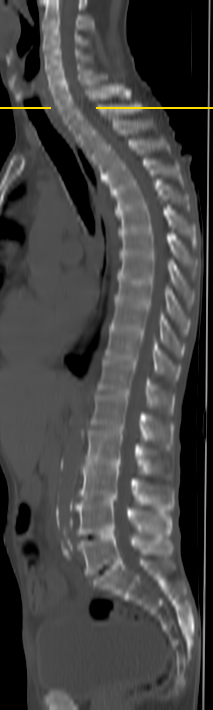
Sagittal CT along the spine; the yellow line, broken over the vertebra, marks the level of the next picture.
The line runs through the body of C7.
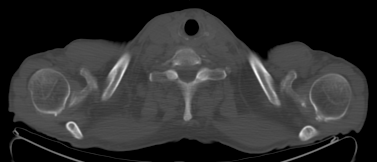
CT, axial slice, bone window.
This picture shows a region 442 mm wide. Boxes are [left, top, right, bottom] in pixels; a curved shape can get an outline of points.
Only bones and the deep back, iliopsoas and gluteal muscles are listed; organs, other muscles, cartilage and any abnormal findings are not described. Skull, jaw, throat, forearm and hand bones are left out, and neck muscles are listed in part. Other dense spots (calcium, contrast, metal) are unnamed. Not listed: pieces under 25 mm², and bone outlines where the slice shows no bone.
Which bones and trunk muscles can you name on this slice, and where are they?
C7 at [162, 49, 210, 68]. Part of T1: outline 205,68 221,69 225,75 221,79 208,79 198,84 190,100 188,120 183,117 186,103 177,80 158,81 149,78 152,72 171,70 179,80 189,83. Left clavicle: outline 251,55 259,61 279,95 284,98 281,105 274,104 267,96 252,67. The right clavicle is at outline 125,53 129,58 116,87 107,98 99,100 97,96 104,88 109,73. Left humerus at [308, 73, 350, 121]. Right humerus at [30, 68, 71, 115]. The left scapula is at [299, 125, 319, 139] and [279, 72, 295, 96] and [295, 96, 308, 107]. The right scapula is at outline 82,70 95,81 99,93 66,107 71,93 79,92 89,84 and [65, 120, 82, 138]. Left paraspinal muscles: [195, 88, 216, 115]. Right paraspinal muscles at [156, 84, 180, 113].